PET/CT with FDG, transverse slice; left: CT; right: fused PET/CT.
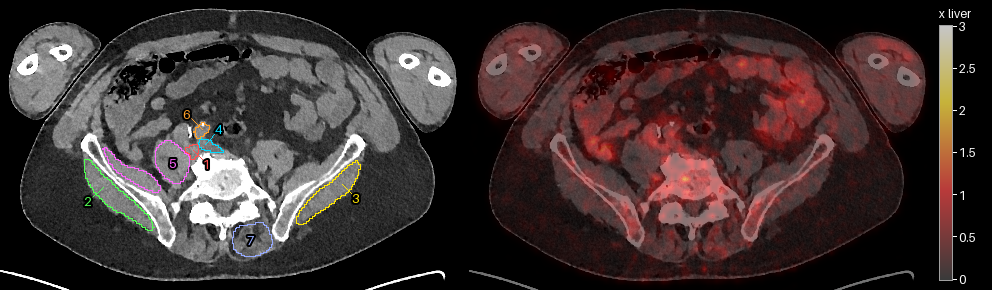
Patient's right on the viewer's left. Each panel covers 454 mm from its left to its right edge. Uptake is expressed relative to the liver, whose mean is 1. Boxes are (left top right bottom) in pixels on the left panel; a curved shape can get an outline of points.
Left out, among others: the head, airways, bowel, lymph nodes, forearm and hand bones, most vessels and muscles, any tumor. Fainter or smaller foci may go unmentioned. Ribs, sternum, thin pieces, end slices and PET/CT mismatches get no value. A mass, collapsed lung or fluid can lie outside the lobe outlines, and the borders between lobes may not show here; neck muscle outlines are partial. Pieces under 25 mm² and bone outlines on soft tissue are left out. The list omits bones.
Pelvic level.
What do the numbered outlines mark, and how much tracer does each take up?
1: right common iliac vein
2: right gluteus medius, mean uptake 0.2 times the liver's
3: left gluteus medius, mean uptake 0.2 times the liver's
4: left common iliac vein
5: right psoas and iliacus, mean uptake 0.2 times the liver's
6: left iliac artery
7: left deep back muscles, mean uptake 0.4 times the liver's
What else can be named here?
Right iliac artery: (173 124 191 144); mean uptake 0.8 times the liver's
Right deep back muscles: (178 219 218 258); mean uptake 0.3 times the liver's
Left psoas: (253 140 291 178); mean uptake 0.2 times the liver's
Left iliacus: outline 341,144 343,146 337,158 323,172 291,189 285,186 304,165 320,162; mean uptake 0.2 times the liver's